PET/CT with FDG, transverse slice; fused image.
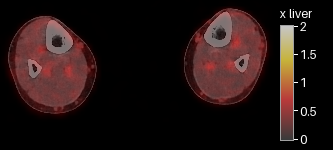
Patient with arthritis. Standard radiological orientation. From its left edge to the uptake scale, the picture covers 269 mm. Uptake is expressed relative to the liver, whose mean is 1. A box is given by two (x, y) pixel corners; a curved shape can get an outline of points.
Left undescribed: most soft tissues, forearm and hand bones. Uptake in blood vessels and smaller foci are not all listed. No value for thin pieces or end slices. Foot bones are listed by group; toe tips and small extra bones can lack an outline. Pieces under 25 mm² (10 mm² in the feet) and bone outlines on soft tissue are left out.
Lower legs.
Left fibula at (236, 54)-(248, 71). Right fibula at (28, 58)-(41, 77). The left tibia is at (205, 11)-(233, 48), mean uptake 0.1 times the liver's. Right tibia (45, 20)-(72, 54): mean uptake 0.1 times the liver's.